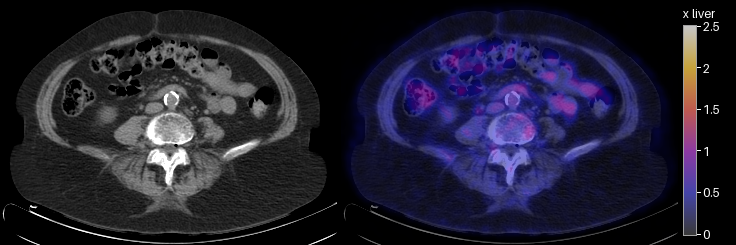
PET/CT with FDG, axial slice; CT on the left, PET fused with CT on the right.
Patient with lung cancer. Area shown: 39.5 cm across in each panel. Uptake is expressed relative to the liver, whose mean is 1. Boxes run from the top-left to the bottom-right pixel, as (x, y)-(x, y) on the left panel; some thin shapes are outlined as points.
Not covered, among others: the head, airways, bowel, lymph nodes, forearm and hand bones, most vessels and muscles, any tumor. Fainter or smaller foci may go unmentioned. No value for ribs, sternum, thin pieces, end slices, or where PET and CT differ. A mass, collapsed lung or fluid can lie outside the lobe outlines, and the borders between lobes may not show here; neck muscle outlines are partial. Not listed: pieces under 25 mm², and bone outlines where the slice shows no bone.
Level of the iliac crests.
The right kidney is at (98, 108)-(114, 123). Aorta: (164, 92)-(178, 107). The inferior vena cava is at (146, 102)-(163, 112). Left deep back muscles (175, 159)-(219, 196): mean uptake 0.3 times the liver's. Right deep back muscles (113, 159)-(163, 195): mean uptake 0.4 times the liver's. Left psoas, (201, 119)-(221, 141), mean uptake 0.2 times the liver's. Right psoas, (115, 117)-(143, 145), mean uptake 0.5 times the liver's. Left ilium: (224, 141)-(257, 157). The vertebrae (parts of two levels) are at (148, 113)-(193, 144) and (147, 149)-(158, 162) and (179, 149)-(189, 163) and (154, 153)-(184, 184), mean uptake 0.7 times the liver's.